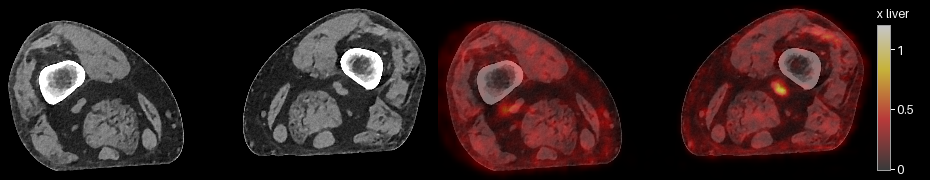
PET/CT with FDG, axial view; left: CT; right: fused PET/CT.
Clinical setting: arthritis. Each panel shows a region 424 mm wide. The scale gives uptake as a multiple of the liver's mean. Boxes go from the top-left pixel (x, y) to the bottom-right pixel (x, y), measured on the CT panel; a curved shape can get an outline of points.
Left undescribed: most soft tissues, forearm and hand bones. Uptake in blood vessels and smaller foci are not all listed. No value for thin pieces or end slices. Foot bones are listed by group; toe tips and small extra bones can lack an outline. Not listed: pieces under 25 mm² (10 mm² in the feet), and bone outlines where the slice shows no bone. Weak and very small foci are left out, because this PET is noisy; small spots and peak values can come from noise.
The slice passes through the thighs.
Anatomy and uptake:
- Left femur: (341, 47) to (383, 89); mean uptake 0.1 times the liver's
- Right femur: (38, 59) to (85, 103); mean uptake 0.1 times the liver's